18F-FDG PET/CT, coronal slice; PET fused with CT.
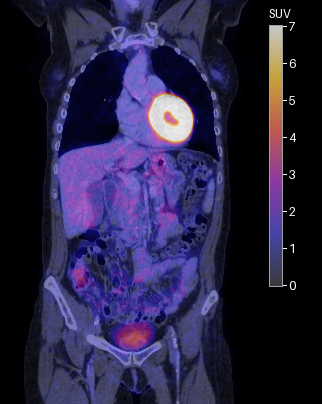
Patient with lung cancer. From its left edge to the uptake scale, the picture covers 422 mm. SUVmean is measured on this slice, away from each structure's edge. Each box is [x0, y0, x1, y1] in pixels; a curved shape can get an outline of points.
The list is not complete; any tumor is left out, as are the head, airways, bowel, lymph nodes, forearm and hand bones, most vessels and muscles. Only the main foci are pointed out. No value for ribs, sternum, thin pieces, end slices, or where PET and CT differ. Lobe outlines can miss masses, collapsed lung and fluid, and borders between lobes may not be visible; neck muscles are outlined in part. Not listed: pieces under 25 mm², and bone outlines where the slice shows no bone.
The plane lies in the front part of the trunk.
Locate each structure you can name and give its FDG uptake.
The urinary bladder is at [119, 332, 145, 349], peak SUV 4.2 in this picture. Gallbladder, [87, 180, 102, 224], SUVmean 1.8. The liver is at outline 115,140 123,140 127,144 135,144 145,149 160,150 152,153 141,163 131,168 126,169 120,166 119,158 104,163 102,176 86,187 86,196 92,209 88,227 75,234 72,238 68,238 62,218 58,160 70,150 88,147 89,145 110,143, SUVmean 2.1. Left lower lobe at outline 195,145 196,147 202,147 203,145 206,145 207,147 215,147 217,150 217,159 208,152 190,148 194,147. Right lower lobe, [58, 107, 116, 155], SUVmean 0.4. The right middle lobe is at [68, 85, 121, 128], SUVmean 0.5. The left upper lobe is at [152, 47, 215, 146], SUVmean 0.5. Right upper lobe [75, 50, 126, 86]: SUVmean 0.5. Pancreas, [113, 183, 138, 225] and [147, 175, 163, 208], SUVmean 1.9. Spleen: [203, 181, 213, 212]. The stomach is at [150, 153, 182, 204], SUVmean 2.0. Left thyroid lobe at [134, 0, 136, 6]. Right thyroid lobe at [126, 0, 133, 7]. Myocardium [150, 96, 194, 146]: above SUV 7, the top of the scale. Right atrium [115, 89, 139, 133]: SUVmean 1.5. Left ventricle [163, 102, 188, 141]: above SUV 7, the top of the scale. The right ventricle is at [131, 106, 162, 146], SUVmean 1.8. Aorta, [124, 54, 149, 103], SUVmean 1.6. Left external iliac or femoral artery at [170, 327, 177, 356]. Right external iliac or femoral artery: [94, 316, 98, 324]. Left external iliac or femoral vein: [164, 331, 174, 354]. Right external iliac or femoral vein at [95, 323, 100, 334]. The inferior vena cava is at [124, 138, 131, 143]. The portal and splenic vein is at [119, 173, 139, 193] and [148, 186, 155, 196] and [104, 162, 114, 169], SUVmean 1.7. Main pulmonary artery [146, 74, 163, 97]: SUVmean 1.4. The right gluteus medius is at [42, 305, 50, 334], SUVmean 0.6. Right gluteus minimus, [48, 293, 61, 328], SUVmean 0.7. Left iliopsoas [178, 297, 204, 356]: SUVmean 0.8. Right iliopsoas [62, 291, 92, 332] and [68, 346, 84, 365]: SUVmean 0.7. The left pubic bone is at [133, 342, 160, 365], SUVmean 1.0. Left ilium [201, 290, 217, 314]: SUVmean 0.9. Right ilium, outline 50,276 55,280 67,309 72,315 74,328 66,324 65,317 56,298 44,286 45,280, SUVmean 0.9. Right pubic bone outline 89,335 95,338 103,338 120,350 128,351 130,353 130,363 123,364 111,352 90,342 87,339: SUVmean 1.3. Left clavicle, [145, 22, 156, 36], SUVmean 1.0. The right clavicle is at [112, 27, 123, 41], SUVmean 0.8. Sternum at [120, 32, 153, 48]. The right ribs are at [91, 53, 96, 58] and [81, 65, 85, 71] and [70, 78, 74, 85] and [64, 93, 69, 101] and [61, 109, 66, 116] and [56, 123, 61, 131] and [56, 142, 59, 149] and [54, 164, 56, 173] and [53, 190, 56, 195]. Left ribs at [174, 47, 179, 53] and [189, 59, 194, 64] and [200, 74, 206, 80] and [211, 91, 215, 99] and [213, 109, 217, 116] and [213, 127, 218, 134] and [218, 147, 221, 156] and [218, 172, 220, 182].
On PET there is increased uptake at [133, 332, 140, 337], in or next to the urinary bladder (peak SUV 4.2 in this picture).